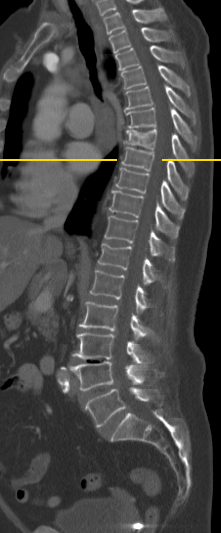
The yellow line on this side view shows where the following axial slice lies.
The line runs through the body of T8.
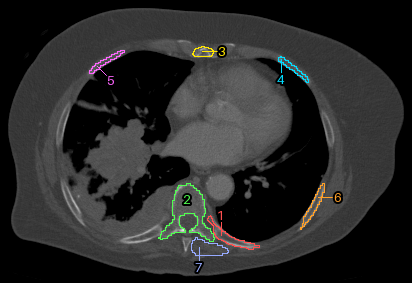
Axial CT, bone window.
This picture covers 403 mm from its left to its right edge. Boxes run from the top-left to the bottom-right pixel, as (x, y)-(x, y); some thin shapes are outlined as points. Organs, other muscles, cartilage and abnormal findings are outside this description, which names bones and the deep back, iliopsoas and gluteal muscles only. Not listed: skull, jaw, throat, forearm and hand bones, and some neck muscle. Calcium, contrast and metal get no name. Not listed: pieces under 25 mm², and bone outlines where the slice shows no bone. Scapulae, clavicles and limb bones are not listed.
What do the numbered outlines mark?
1: left 8th rib
2: T8 vertebra
3: sternum
4: left 5th rib
5: right 5th rib
6: left 7th rib
7: left deep back muscles
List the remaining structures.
Part of T7: (183, 237)-(190, 250)
Left 6th rib: (322, 110)-(333, 145)
Right 6th rib: (57, 102)-(70, 144)
Right 7th rib: (61, 179)-(83, 224)
Right 8th rib: outline (165, 215) (168, 216) (168, 220) (163, 224) (157, 236) (139, 242) (118, 241) (123, 237) (136, 236) (152, 228)
Right deep back muscles: (143, 237)-(180, 253)